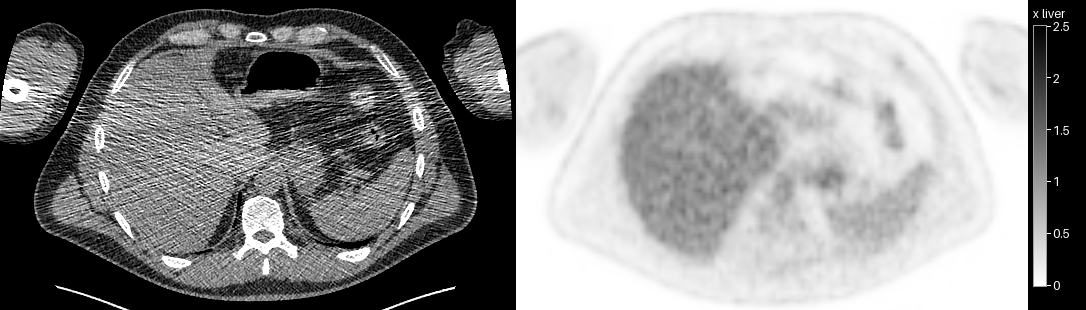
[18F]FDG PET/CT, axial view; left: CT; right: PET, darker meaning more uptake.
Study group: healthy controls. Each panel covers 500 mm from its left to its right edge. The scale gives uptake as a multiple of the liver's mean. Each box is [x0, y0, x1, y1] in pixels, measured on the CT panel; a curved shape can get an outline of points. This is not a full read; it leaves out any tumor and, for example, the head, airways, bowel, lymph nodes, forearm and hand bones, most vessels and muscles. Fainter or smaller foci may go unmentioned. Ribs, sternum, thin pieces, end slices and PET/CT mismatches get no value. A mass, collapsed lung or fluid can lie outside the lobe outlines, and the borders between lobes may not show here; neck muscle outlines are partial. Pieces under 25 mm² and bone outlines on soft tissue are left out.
The slice passes through the abdomen.
Liver, [107, 50, 272, 252], here 1.0 times the whole liver's mean. Left lower lobe: [338, 239, 369, 247]. Right lower lobe: [238, 196, 240, 206]. The spleen is at [308, 148, 412, 239], mean uptake 0.7 times the liver's. Stomach, [236, 48, 323, 106] and [279, 134, 329, 198] and [305, 124, 314, 132], mean uptake 0.3 times the liver's. Aorta [255, 170, 281, 195]: mean uptake 0.9 times the liver's. The inferior vena cava is at [232, 164, 243, 175]. The left deep back muscles are at [272, 251, 336, 279], mean uptake 0.3 times the liver's. Right deep back muscles [192, 252, 260, 282]: mean uptake 0.3 times the liver's. Left humerus: [497, 71, 508, 90]. The right humerus is at [3, 78, 28, 102], mean uptake 0.2 times the liver's. Sternum at [246, 32, 265, 41]. Vertebrae (parts of two levels) [235, 195, 296, 258] and [263, 259, 268, 273]: mean uptake 0.6 times the liver's. Right ribs: [114, 63, 133, 91] and [95, 125, 103, 147] and [98, 171, 108, 191] and [115, 212, 131, 236] and [161, 256, 190, 267]. Left ribs at [378, 55, 397, 74] and [414, 106, 422, 128] and [417, 154, 424, 176] and [400, 203, 413, 225] and [338, 248, 370, 261].